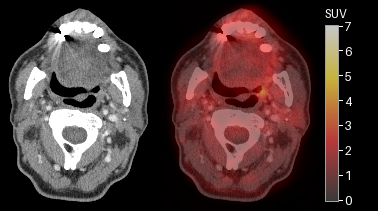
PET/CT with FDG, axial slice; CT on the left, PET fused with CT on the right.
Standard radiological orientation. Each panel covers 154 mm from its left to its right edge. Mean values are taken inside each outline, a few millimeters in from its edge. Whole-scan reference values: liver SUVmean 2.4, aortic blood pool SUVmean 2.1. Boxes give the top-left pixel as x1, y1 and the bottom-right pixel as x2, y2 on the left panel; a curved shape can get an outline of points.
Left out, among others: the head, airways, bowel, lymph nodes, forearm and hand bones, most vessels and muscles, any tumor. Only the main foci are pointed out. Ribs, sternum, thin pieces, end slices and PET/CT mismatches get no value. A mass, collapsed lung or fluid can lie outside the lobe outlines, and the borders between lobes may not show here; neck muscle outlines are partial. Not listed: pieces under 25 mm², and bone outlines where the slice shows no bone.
Level of the upper cervical spine.
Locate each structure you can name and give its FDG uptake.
Cervical vertebra, x1=49 y1=109 x2=101 y2=168, SUVmean about 1.2.